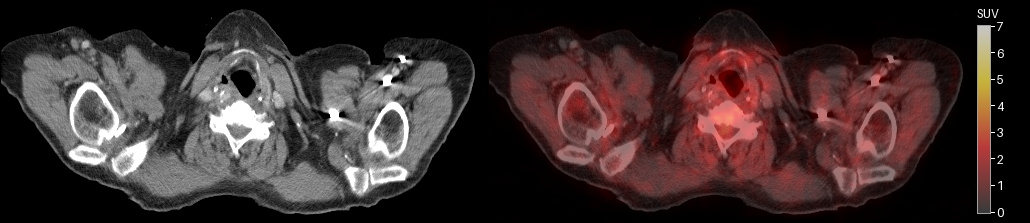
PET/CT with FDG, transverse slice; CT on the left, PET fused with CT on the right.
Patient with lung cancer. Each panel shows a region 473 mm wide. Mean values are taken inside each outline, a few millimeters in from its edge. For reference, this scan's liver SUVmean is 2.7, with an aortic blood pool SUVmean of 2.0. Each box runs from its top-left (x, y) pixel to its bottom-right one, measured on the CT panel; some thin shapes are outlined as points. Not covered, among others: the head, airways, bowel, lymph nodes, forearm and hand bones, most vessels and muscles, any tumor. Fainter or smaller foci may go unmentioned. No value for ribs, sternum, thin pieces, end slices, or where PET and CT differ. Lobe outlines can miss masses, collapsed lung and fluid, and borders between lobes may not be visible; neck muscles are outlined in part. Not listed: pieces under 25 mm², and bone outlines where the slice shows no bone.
The slice passes through the middle of the neck.
Left paraspinal muscles (part): (248, 153) to (260, 166). Left clavicle (343, 165) to (368, 192): mean SUV 0.9. Right clavicle (112, 140) to (149, 174): mean SUV 1.1. Left humerus, (368, 101) to (408, 162), mean SUV 1.1. Right humerus, (70, 82) to (119, 146), mean SUV 1.2. Left scapula, (368, 162) to (406, 183), mean SUV 0.7. The right scapula is at (70, 143) to (107, 164), mean SUV 0.9. The cervical vertebra is at outline (235, 102) (251, 108) (255, 114) (265, 113) (262, 118) (256, 117) (258, 124) (273, 122) (267, 127) (267, 138) (249, 138) (237, 148) (237, 155) (228, 136) (212, 129) (209, 124) (211, 114) (222, 117) (223, 110), mean SUV 2.3.